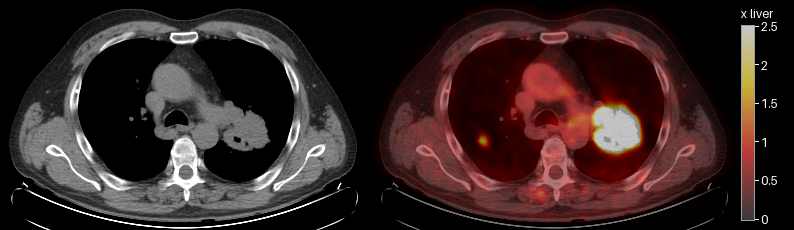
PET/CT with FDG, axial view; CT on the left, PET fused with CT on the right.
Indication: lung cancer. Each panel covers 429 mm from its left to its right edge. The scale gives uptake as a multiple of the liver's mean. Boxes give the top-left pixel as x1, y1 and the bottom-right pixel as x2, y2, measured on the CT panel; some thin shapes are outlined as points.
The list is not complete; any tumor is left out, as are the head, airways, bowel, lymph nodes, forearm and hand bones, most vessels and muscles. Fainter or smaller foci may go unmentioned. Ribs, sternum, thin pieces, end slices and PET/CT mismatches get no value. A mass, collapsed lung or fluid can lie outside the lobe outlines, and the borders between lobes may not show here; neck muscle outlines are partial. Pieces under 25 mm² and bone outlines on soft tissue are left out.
The slice passes through the chest.
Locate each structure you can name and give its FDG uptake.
The lower lobe of the left lung is at x1=205 y1=143 x2=279 y2=179, about 0.5 x liver. Upper lobe of the left lung, x1=194 y1=40 x2=292 y2=152, about 0.2 x liver. Upper lobe of the right lung, x1=78 y1=39 x2=174 y2=177, about 0.3 x liver. The aorta is at x1=153 y1=63 x2=191 y2=98 and x1=192 y1=124 x2=218 y2=148, about 0.8 x liver. The pulmonary artery is at x1=206 y1=109 x2=226 y2=123. The left paraspinal muscles are at x1=191 y1=185 x2=219 y2=203, about 0.5 x liver. The right paraspinal muscles are at x1=150 y1=186 x2=182 y2=204, about 0.8 x liver. Left scapula: outline 317,145 323,145 324,149 322,152 316,156 308,157 303,166 294,176 284,182 277,189 274,189 274,185 276,183 290,177 302,166 307,153. The right scapula is at outline 50,145 60,148 73,168 85,178 96,182 99,189 90,181 79,176 72,169 65,157 49,153 46,149. The sternum is at x1=170 y1=32 x2=197 y2=43. Vertebrae (parts of two levels) at x1=174 y1=138 x2=193 y2=150 and x1=160 y1=148 x2=203 y2=189 and x1=184 y1=189 x2=188 y2=199. Right ribs at x1=100 y1=37 x2=122 y2=51 and x1=70 y1=79 x2=80 y2=110 and x1=77 y1=135 x2=92 y2=161 and x1=101 y1=175 x2=129 y2=189. Left ribs at x1=244 y1=35 x2=267 y2=48 and x1=285 y1=63 x2=298 y2=92 and x1=287 y1=123 x2=299 y2=149 and x1=198 y1=160 x2=203 y2=169 and x1=253 y1=170 x2=279 y2=190.
An area of increased uptake lies in the left lung field, in or next to the upper lobe of the left lung, covering x1=223 y1=104 x2=271 y2=154; peak above the display maximum of 2.5 x liver.